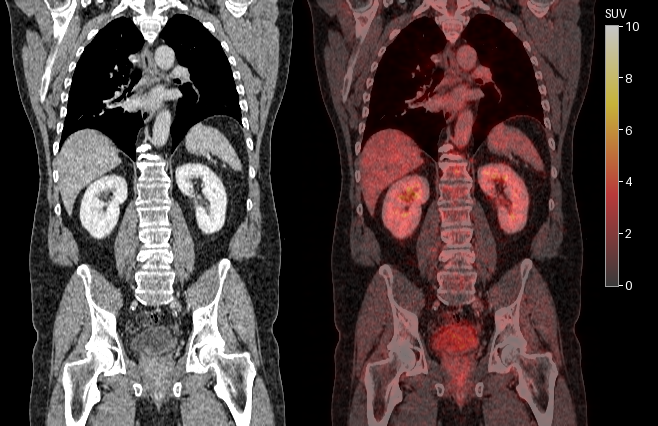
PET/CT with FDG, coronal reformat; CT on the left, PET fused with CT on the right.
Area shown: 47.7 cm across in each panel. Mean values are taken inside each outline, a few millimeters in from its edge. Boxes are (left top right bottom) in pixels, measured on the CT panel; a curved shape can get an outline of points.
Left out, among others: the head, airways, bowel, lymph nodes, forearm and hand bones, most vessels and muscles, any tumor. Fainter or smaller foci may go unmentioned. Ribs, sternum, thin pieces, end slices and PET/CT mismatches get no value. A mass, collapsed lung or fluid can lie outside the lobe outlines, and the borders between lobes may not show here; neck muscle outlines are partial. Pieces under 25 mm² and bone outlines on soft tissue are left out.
The plane lies in the back part of the trunk.
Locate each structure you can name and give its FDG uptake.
[{"structure": "bladder", "location": "(131 328 172 352)", "uptake": "SUV up to 4.4 here"}, {"structure": "left kidney", "location": "(176 163 226 234)", "uptake": "mean SUV 3.0"}, {"structure": "right kidney", "location": "(80 175 127 237)", "uptake": "mean SUV 2.9"}, {"structure": "liver", "location": "(57 129 120 215)", "uptake": "mean SUV 2.4"}, {"structure": "lower lobe of the left lung", "location": "(170 83 240 151)", "uptake": "mean SUV 0.6"}, {"structure": "lower lobe of the right lung", "location": "(60 83 142 160)", "uptake": "mean SUV 0.5"}, {"structure": "middle lobe of the right lung", "location": "(68 88 106 102)"}, {"structure": "upper lobe of the left lung", "location": "(161 15 234 87) and (183 83 191 87)", "uptake": "mean SUV 0.5"}, {"structure": "upper lobe of the right lung", "location": "(70 17 143 91)", "uptake": "mean SUV 0.6"}, {"structure": "spleen", "location": "(185 124 240 168)", "uptake": "mean SUV 1.9"}, {"structure": "left atrium", "location": "(141 94 160 106)"}, {"structure": "aorta", "location": "(152 111 170 147) and (154 45 174 68)", "uptake": "mean SUV 2.0"}, {"structure": "left iliac vein", "location": "(171 298 180 311)"}, {"structure": "pulmonary artery", "location": "(170 66 187 76)", "uptake": "mean SUV 2.2"}, {"structure": "left gluteus medius", "location": "(225 268 254 346)", "uptake": "mean SUV 0.9"}, {"structure": "right gluteus medius", "location": "(53 274 81 365)", "uptake": "mean SUV 0.9"}, {"structure": "left gluteus minimus", "location": "(217 302 238 348)", "uptake": "mean SUV 1.2"}, {"structure": "right gluteus minimus", "location": "outline 84,308 90,317 90,333 83,348 73,356 68,357 82,329", "uptake": "mean SUV 1.0"}, {"structure": "left psoas muscle", "location": "(170 203 193 277)", "uptake": "mean SUV 0.9"}, {"structure": "left iliopsoas muscle", "location": "(191 274 217 307)", "uptake": "mean SUV 0.7"}, {"structure": "right psoas muscle", "location": "(115 201 135 273)", "uptake": "mean SUV 0.9"}, {"structure": "right iliopsoas muscle", "location": "(93 274 118 311)", "uptake": "mean SUV 0.6"}, {"structure": "left iliac bone and acetabulum", "location": "outline 222,259 227,259 229,265 217,302 216,327 219,337 224,342 218,348 217,346 208,346 200,351 199,357 207,366 205,371 186,371 189,347 194,333 192,315 197,308 205,306 215,296 219,286 219,265", "uptake": "mean SUV 1.0"}, {"structure": "left ischiopubic ramus", "location": "(172 381 180 397)", "uptake": "mean SUV 1.0"}, {"structure": "right iliac bone and acetabulum", "location": "outline 80,265 85,265 88,270 90,288 95,301 114,317 114,333 120,347 124,372 110,372 115,363 115,357 112,357 105,350 100,350 99,348 97,350 89,350 86,346 91,337 92,323 85,297 84,283 76,271", "uptake": "mean SUV 1.1"}, {"structure": "right ischiopubic ramus", "location": "(133 383 141 395)"}, {"structure": "sacrum", "location": "(139 298 146 303)"}, {"structure": "right clavicle", "location": "(96 0 102 3)"}, {"structure": "left femur", "location": "(198 343 254 425)", "uptake": "mean SUV 0.7"}, {"structure": "right femur", "location": "(62 345 113 425)", "uptake": "mean SUV 0.8"}, {"structure": "left humerus", "location": "(227 0 251 8)", "uptake": "mean SUV 0.6"}, {"structure": "right humerus", "location": "(44 0 70 14)", "uptake": "mean SUV 0.4"}, {"structure": "left scapula", "location": "(225 0 244 18)", "uptake": "mean SUV 1.4"}, {"structure": "right scapula", "location": "(52 0 75 42) and outline 54,54 50,66 47,87 42,100 40,97 42,77 48,65 49,58 and (81 0 89 7)", "uptake": "mean SUV 1.2"}, {"structure": "vertebrae (parts of 11 levels)", "location": "(134 0 144 3) and (155 0 164 3) and outline 127,0 136,4 143,4 142,7 147,15 152,14 156,4 163,4 168,0 174,1 172,2 172,7 164,8 158,13 160,17 158,20 156,18 139,20 141,13 129,7 and (140 21 160 35) and (145 36 154 42) and (143 154 157 159) and (138 163 168 179) and (135 184 169 204) and (137 206 168 226) and (139 227 170 247) and (137 250 172 267) and (135 272 174 294)", "uptake": "mean SUV 2.0"}, {"structure": "right ribs", "location": "(112 0 126 14) and (133 17 137 23) and (87 30 97 38) and (76 47 83 55) and (68 62 75 70) and (65 79 70 87) and (61 94 67 102) and (60 107 66 117) and (56 124 62 132) and (53 143 57 155) and (53 171 57 181) and (54 205 59 213)"}, {"structure": "left ribs", "location": "(175 2 186 8) and (161 17 166 23) and (204 23 214 31) and (220 41 227 52) and (228 56 235 65) and (233 71 238 78) and (237 86 243 95) and (239 101 246 112) and (242 118 248 128) and (247 139 252 149) and (250 167 254 175) and (247 199 251 209)"}]
Increased uptake in or close to the bladder lies at (150 334 153 337), (158 343 161 348) and (166 338 171 339); highest among them: SUV up to 4.4 here. Increased uptake in or close to the left kidney lies at (188 173 197 179), (200 175 205 179) and (208 212 213 220); highest among them: SUV up to 4.9 here. On PET there is increased uptake at (92 208 95 213), (95 184 118 202) and (99 212 108 217), in or next to the right kidney (brightest of these: SUV up to 5.1 here).